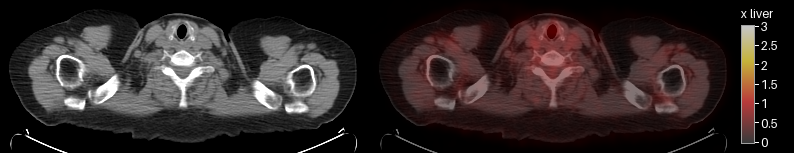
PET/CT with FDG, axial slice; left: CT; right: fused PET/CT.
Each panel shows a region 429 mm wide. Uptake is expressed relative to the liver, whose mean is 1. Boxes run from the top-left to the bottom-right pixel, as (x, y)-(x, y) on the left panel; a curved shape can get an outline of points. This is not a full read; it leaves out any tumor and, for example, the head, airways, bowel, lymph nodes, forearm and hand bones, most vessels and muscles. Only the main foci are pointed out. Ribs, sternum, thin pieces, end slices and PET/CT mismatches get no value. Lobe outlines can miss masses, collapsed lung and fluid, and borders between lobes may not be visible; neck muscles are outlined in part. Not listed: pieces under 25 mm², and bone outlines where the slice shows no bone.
Level of the lower cervical spine.
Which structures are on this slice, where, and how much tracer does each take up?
Left deep back muscles (part), (190, 83)-(209, 104), mean uptake 0.3 times the liver's. Right deep back muscles (part) (154, 81)-(176, 102): mean uptake 0.3 times the liver's. The left clavicle is at (256, 83)-(278, 107). Right clavicle at (89, 77)-(116, 102). Left humerus (287, 65)-(314, 98): mean uptake 0.1 times the liver's. Right humerus, (56, 55)-(84, 88), mean uptake 0.1 times the liver's. The left scapula is at (286, 97)-(305, 111). The right scapula is at (66, 97)-(84, 108). Cervical vertebrae (parts of two levels): (162, 51)-(200, 64) and outline (161, 66) (171, 69) (182, 80) (199, 67) (209, 66) (213, 70) (202, 72) (192, 79) (184, 88) (185, 105) (181, 106) (182, 90) (170, 75) (157, 68).